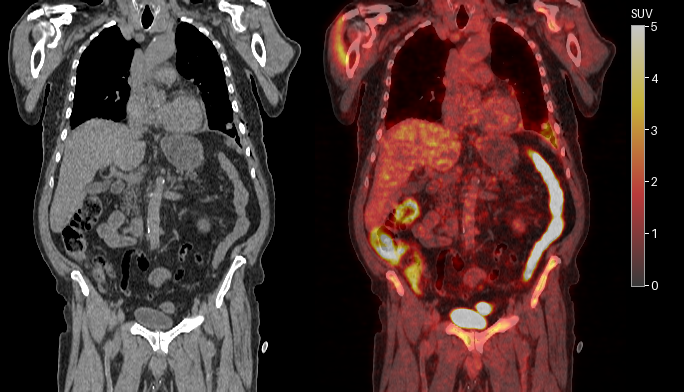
18F-FDG PET/CT, coronal slice; CT on the left, PET fused with CT on the right.
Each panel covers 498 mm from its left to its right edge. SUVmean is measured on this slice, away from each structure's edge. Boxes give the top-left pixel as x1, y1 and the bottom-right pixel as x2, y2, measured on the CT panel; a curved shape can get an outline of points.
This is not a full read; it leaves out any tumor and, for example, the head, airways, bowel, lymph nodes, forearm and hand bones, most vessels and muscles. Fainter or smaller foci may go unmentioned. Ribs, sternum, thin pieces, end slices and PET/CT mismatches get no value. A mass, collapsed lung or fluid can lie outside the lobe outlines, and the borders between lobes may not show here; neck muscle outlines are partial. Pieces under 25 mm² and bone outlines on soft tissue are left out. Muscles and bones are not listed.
The plane lies in the middle of the trunk.
| Structure | Location | Uptake |
|---|---|---|
| left adrenal gland | x1=171 y1=178 x2=183 y2=190 | - |
| urinary bladder | x1=134 y1=308 x2=172 y2=329 | peak over SUV 5, where the scale ends |
| gallbladder | x1=84 y1=182 x2=105 y2=194 | SUVmean about 0.9, below the liver |
| left kidney | x1=198 y1=219 x2=208 y2=230 | - |
| liver | x1=49 y1=118 x2=144 y2=232 | SUVmean about 1.9 |
| right lower lobe | x1=98 y1=116 x2=120 y2=121 | - |
| right middle lobe | x1=70 y1=77 x2=128 y2=128 | SUVmean about 0.4, well below the liver |
| left upper lobe | x1=176 y1=23 x2=238 y2=143 | SUVmean about 0.5 outside the foci, well below the liver |
| right upper lobe | x1=77 y1=26 x2=136 y2=83 | SUVmean about 0.4, well below the liver |
| pancreas | x1=122 y1=182 x2=140 y2=209 and x1=185 y1=173 x2=199 y2=183 | SUVmean about 1.1, below the liver |
| stomach | x1=160 y1=135 x2=203 y2=172 | SUVmean about 1.0, below the liver |
| left thyroid lobe | x1=150 y1=8 x2=162 y2=33 and x1=162 y1=23 x2=165 y2=27 | SUVmean about 1.6, below the liver |
| right thyroid lobe | x1=132 y1=8 x2=140 y2=29 | SUVmean about 1.0, below the liver |
| myocardium | outline 178,92 191,94 201,105 203,119 200,127 192,132 169,132 163,127 173,129 187,128 195,117 194,109 190,102 187,100 174,100 | SUVmean about 1.3, below the liver |
| left atrium | x1=157 y1=101 x2=170 y2=123 | - |
| right atrium | x1=127 y1=92 x2=152 y2=125 | SUVmean about 1.3, below the liver |
| left ventricle | x1=163 y1=101 x2=194 y2=128 | SUVmean about 1.5, below the liver |
| aorta | x1=147 y1=182 x2=162 y2=247 and x1=145 y1=38 x2=175 y2=70 and x1=147 y1=84 x2=161 y2=98 | SUVmean about 1.5, below the liver |
| left external iliac or femoral artery | x1=194 y1=296 x2=199 y2=305 | - |
| right external iliac artery | x1=115 y1=298 x2=122 y2=308 | - |
| right femoral artery | x1=106 y1=339 x2=109 y2=346 | - |
| left external iliac or femoral vein | x1=191 y1=304 x2=197 y2=314 | - |
| right external iliac or femoral vein | x1=117 y1=309 x2=123 y2=322 | - |
| right femoral vein | x1=115 y1=332 x2=117 y2=340 | - |
| inferior vena cava | x1=129 y1=120 x2=145 y2=134 | SUVmean about 1.4, below the liver |
| portal and splenic vein | x1=110 y1=165 x2=140 y2=183 and x1=177 y1=176 x2=181 y2=181 | - |
| pulmonary artery | x1=155 y1=68 x2=175 y2=83 | SUVmean about 1.4, below the liver |
Focal uptake in the right arm or shoulder, at x1=21 y1=36 x2=30 y2=65: peak SUV 3.7 in this picture. Focal uptake at the edge of the left upper lobe, at x1=230 y1=131 x2=238 y2=140: peak SUV 3.3 in this picture. Focal uptake in the left upper lobe, at x1=226 y1=124 x2=234 y2=134: peak SUV 3.2 in this picture. Focal uptake at the level of the lower neck or upper chest, 20 cm right of the midline, next to the right scapula, at x1=23 y1=17 x2=26 y2=23: peak SUV 3.0 in this picture. A focus of increased uptake lies in the chest, left of the midline, next to the left upper lobe, at x1=237 y1=139 x2=240 y2=145; peak SUV 3.0 in this picture.
There is also increased uptake at x1=209 y1=152 x2=247 y2=278, x1=60 y1=234 x2=88 y2=260, x1=97 y1=279 x2=100 y2=286 and x1=57 y1=234 x2=59 y2=237 (highest among them: peak over SUV 5, where the scale ends), outside the named organs. Uptake is also increased at x1=89 y1=201 x2=102 y2=218 and x1=82 y1=210 x2=84 y2=217 (highest among them: peak over SUV 5, where the scale ends).